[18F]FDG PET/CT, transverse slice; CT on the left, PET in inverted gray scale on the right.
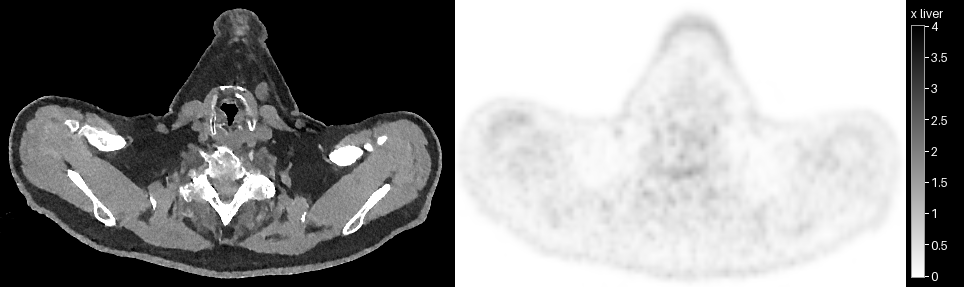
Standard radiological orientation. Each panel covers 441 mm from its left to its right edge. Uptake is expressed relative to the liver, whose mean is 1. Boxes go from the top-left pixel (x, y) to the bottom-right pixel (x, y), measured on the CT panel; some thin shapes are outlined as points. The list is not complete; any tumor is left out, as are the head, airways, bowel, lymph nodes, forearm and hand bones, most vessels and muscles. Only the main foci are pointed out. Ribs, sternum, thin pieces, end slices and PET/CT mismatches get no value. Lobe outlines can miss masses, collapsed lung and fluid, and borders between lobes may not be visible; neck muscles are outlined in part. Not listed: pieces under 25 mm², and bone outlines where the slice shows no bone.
Lower neck and top of the chest.
Outlined structures:
Right thyroid lobe: (205, 125) to (210, 134)
Left deep back muscles: (231, 203) to (260, 241); mean uptake 0.3 times the liver's
Right deep back muscles: (190, 203) to (218, 239); mean uptake 0.4 times the liver's
Left clavicle: (326, 147) to (360, 164); mean uptake 0.4 times the liver's
Right clavicle: (82, 125) to (130, 150); mean uptake 0.3 times the liver's
Left scapula: outline (384, 185) (388, 185) (385, 195) (363, 214) (359, 227) (353, 233) (341, 238) (344, 225) (363, 207) (371, 194) and (378, 136) to (393, 150)
Right scapula: outline (68, 171) (81, 174) (88, 189) (116, 217) (118, 226) (106, 226) (99, 220) (93, 199) (69, 178) and (59, 118) to (78, 137); mean uptake 0.5 times the liver's
Vertebrae (parts of three levels): (209, 150) to (236, 161) and (200, 158) to (247, 181) and outline (192, 179) (199, 179) (213, 188) (217, 201) (226, 210) (234, 203) (237, 191) (249, 182) (256, 181) (267, 196) (262, 200) (249, 200) (225, 223) (204, 200) (185, 200); mean uptake 0.7 times the liver's
Right rib: (179, 184) to (186, 197)
Left rib: (265, 178) to (274, 196)